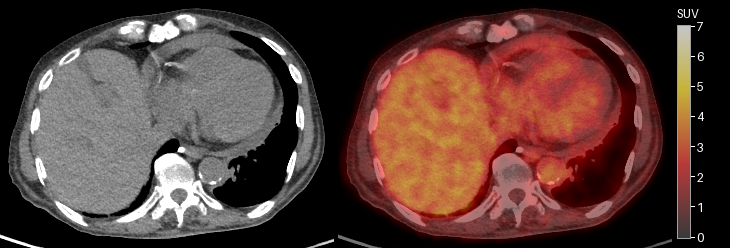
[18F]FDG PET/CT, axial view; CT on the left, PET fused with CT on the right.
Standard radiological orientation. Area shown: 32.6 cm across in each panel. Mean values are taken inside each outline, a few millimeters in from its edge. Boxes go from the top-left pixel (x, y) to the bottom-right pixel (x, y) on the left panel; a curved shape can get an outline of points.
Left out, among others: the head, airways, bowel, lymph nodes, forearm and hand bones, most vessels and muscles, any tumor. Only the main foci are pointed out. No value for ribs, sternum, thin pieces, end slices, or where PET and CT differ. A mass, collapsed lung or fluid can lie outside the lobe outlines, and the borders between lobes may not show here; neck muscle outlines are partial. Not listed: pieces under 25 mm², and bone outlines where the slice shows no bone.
Lower chest and upper abdomen.
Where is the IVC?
At (153, 122) to (181, 143).
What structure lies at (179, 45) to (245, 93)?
Right ventricle, mean SUV 2.4.
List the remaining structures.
Left ventricle: (203, 69) to (267, 135); mean SUV 2.8
Lower lobe of the right lung: (117, 182) to (150, 214) and (154, 139) to (178, 158)
Lower lobe of the left lung: (214, 124) to (296, 206); mean SUV 1.0
Left ribs: (264, 38) to (284, 55) and (290, 66) to (301, 83) and (296, 107) to (303, 128) and (286, 153) to (295, 181) and (194, 181) to (221, 208) and (248, 202) to (272, 217)
Sternum: (150, 21) to (177, 41)
Aorta: (199, 156) to (227, 183); mean SUV 3.1
Liver: (36, 49) to (159, 212); mean SUV 3.5
Heart muscle: outline (246, 60) (258, 62) (270, 71) (275, 96) (261, 128) (249, 138) (229, 142) (221, 136) (244, 130) (261, 112) (268, 94) (265, 76) (255, 68) (244, 69) (203, 101) (201, 113) (197, 102) (200, 92) (211, 81) (226, 69); mean SUV 2.0
Upper lobe of the left lung: outline (233, 32) (260, 39) (284, 62) (295, 82) (296, 128) (281, 123) (285, 105) (281, 79) (260, 52); mean SUV 0.8
Right paraspinal muscles: (132, 212) to (175, 229); mean SUV 1.1
Right ribs: (59, 50) to (78, 65) and (39, 72) to (50, 91) and (31, 110) to (38, 133) and (36, 160) to (45, 184) and outline (156, 187) (160, 190) (160, 196) (150, 208) (134, 219) (119, 221) (141, 207) (151, 197) and (57, 203) to (86, 225)
Left atrium: (199, 118) to (218, 136)
Right atrium: (145, 68) to (192, 126); mean SUV 2.9
Vertebrae (parts of two levels): (161, 155) to (182, 161) and outline (162, 181) (190, 185) (192, 194) (197, 198) (196, 202) (182, 206) (188, 192) (184, 187) (175, 187) (169, 192) (169, 197) (176, 206) (165, 206) (161, 214) (154, 218) (152, 213) (160, 206) (164, 197) and (199, 204) to (205, 212) and (175, 208) to (184, 221)
Left paraspinal muscles: (185, 210) to (233, 226); mean SUV 1.4